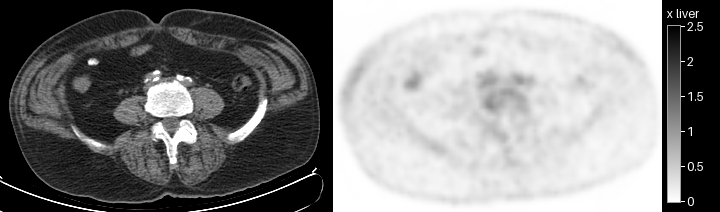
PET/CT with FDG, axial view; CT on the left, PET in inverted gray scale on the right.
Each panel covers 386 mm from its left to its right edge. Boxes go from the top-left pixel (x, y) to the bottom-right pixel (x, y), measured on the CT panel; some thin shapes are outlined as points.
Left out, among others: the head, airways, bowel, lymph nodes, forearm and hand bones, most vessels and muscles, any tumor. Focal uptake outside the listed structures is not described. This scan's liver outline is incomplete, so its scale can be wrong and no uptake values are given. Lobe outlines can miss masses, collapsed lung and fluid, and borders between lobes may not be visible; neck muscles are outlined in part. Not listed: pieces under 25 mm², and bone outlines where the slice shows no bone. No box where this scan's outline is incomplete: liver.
Lower abdomen, at the iliac crests.
Structures:
Left common iliac artery: (177, 76) to (193, 85)
Right common iliac artery: (144, 71) to (159, 81)
Left common iliac vein: (163, 78) to (171, 80)
Right common iliac vein: (145, 83) to (150, 88)
Left deep back muscles: (180, 136) to (225, 181)
Right deep back muscles: (123, 137) to (166, 181)
Left psoas: (194, 88) to (221, 117)
Right psoas: (117, 97) to (142, 124)
Left ilium: outline (263, 100) (266, 100) (266, 106) (259, 122) (242, 139) (230, 140) (230, 134) (248, 123)
Right ilium: (75, 130) to (103, 147)
Vertebrae (parts of two levels): (146, 82) to (192, 116) and (180, 120) to (196, 140) and (151, 122) to (161, 132) and outline (159, 128) (171, 139) (180, 129) (192, 137) (192, 142) (180, 140) (176, 144) (173, 163) (170, 162) (165, 142) (155, 137)